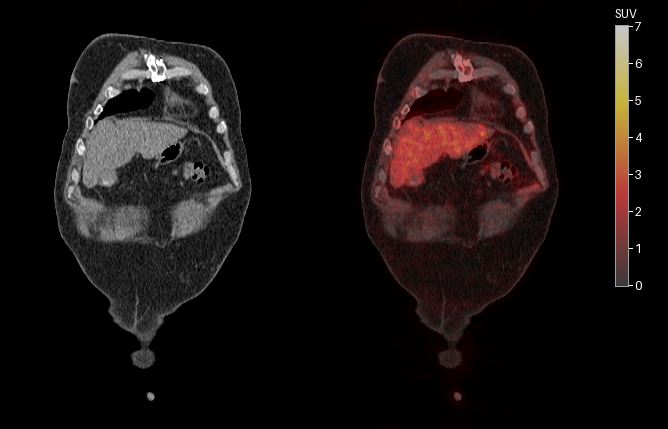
[18F]FDG PET/CT, coronal slice; left: CT; right: fused PET/CT.
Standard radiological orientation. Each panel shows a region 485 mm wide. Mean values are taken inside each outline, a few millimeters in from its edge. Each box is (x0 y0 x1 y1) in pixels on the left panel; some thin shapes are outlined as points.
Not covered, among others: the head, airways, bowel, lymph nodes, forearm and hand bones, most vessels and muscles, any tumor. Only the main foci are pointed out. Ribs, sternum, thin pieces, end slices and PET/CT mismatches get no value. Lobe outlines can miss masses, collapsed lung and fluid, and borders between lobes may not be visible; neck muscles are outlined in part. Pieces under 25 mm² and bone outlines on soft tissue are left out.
The plane lies in the front part of the trunk.
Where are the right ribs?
At (105 88 110 95) and (94 105 102 113) and (86 118 92 126) and (77 141 82 151).
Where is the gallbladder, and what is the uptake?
At (99 172 115 184); SUVmean about 1.3.
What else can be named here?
Left rib: (213 107 217 115)
Stomach: (155 142 183 164); SUVmean about 0.3
Liver: (82 118 186 186); SUVmean about 2.4
Right middle lobe: (100 90 151 117); SUVmean about 0.5
Sternum: (146 54 165 81)